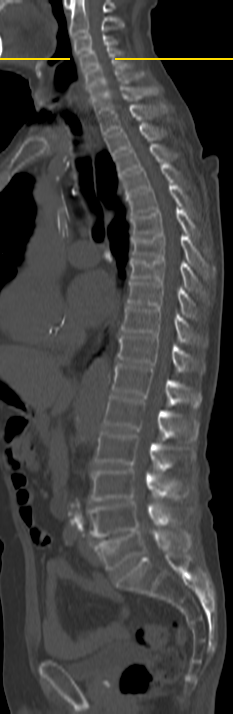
The yellow line on this side view shows where the following axial slice lies.
The line runs through the body of C4.
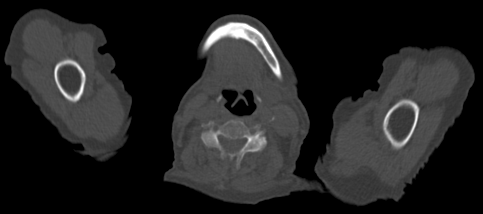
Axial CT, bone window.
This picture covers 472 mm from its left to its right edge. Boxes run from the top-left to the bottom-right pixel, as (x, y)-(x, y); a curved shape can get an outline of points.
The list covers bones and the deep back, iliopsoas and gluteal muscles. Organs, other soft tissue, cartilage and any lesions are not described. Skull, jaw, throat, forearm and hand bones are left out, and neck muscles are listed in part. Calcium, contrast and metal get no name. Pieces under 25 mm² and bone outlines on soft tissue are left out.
| Structure | Location |
|---|---|
| C4 vertebra | (201, 120)-(265, 167) |
| left humerus | (382, 98)-(418, 150) |
| right humerus | (54, 58)-(85, 103) |